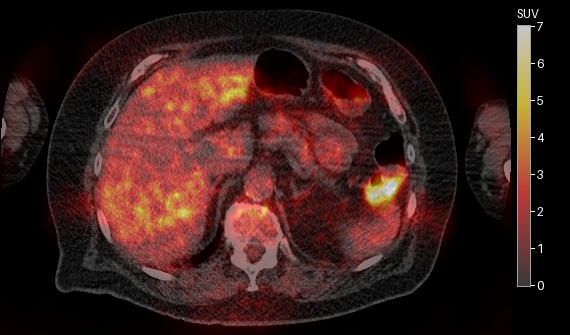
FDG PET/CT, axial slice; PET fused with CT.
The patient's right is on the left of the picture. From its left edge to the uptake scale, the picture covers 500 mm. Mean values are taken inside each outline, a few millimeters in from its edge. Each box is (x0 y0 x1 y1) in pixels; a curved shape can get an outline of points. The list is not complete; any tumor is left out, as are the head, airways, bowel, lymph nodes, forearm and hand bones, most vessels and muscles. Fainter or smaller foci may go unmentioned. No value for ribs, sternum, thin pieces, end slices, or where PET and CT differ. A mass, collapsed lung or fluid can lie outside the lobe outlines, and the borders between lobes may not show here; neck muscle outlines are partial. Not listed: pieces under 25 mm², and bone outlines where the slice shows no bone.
The slice passes through the abdomen.
Structures:
- Left adrenal: (291 178 305 197)
- Right adrenal: (209 177 220 201)
- Liver: (100 54 256 264); mean SUV 2.2 away from the foci
- Lower lobe of the right lung: (192 231 220 264)
- Pancreas: outline 260,114 280,114 288,118 291,130 305,140 314,164 323,171 324,177 334,180 336,187 329,187 313,174 304,176 297,157 283,148 280,138 269,136 260,128 257,122; mean SUV 1.5
- Spleen: (343 205 399 258)
- Stomach with its contents: (251 46 311 99); mean SUV 0.5; within 1 cm of its outline or inside it: SUV up to 4.6 here
- Aorta: (244 169 273 201); mean SUV 1.7
- IVC: (212 158 236 174); mean SUV 1.6
- Portal or splenic vein: (286 154 302 174) and (200 135 214 142)
- Left paraspinal muscles: (261 265 331 296); mean SUV 0.6
- Right paraspinal muscles: (174 266 245 299); mean SUV 0.7
- Left humerus: (504 161 510 176)
- Vertebrae (parts of two levels): (226 203 282 264) and outline 232,260 250,263 254,266 258,262 267,262 273,265 260,268 256,272 254,284 257,288 249,290 251,279 248,272 242,267 238,267; mean SUV 2.3
- Right ribs: (104 98 119 127) and (95 152 100 173) and (97 209 110 238) and (141 266 170 278)
- Left ribs: (386 92 405 122) and (408 145 414 161) and (408 192 416 216) and (281 239 291 255) and (358 255 382 268)
Focal uptake in the lower chest or upper abdomen, left of the midline, at (366 176 401 205): peak above the display maximum of SUV 7. There is a focus of increased uptake in the liver (SUV up to 5.7 here), at (173 207 191 217). There is a focus of increased uptake in the liver (SUV up to 5.4 here), at (172 192 179 198). Focal uptake in the liver, at (220 87 245 101): SUV up to 5.3 here. There is a focus of increased uptake in the liver (SUV up to 5.2 here), at (232 76 241 84). There is a focus of increased uptake in the liver (SUV up to 5.1 here), at (166 198 171 209).